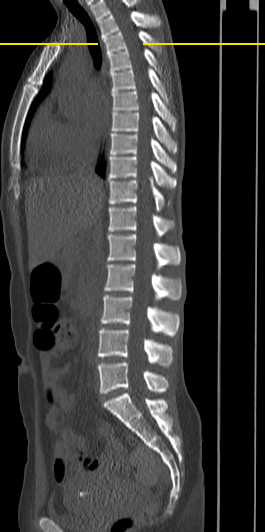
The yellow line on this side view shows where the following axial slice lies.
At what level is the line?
The line crosses the T4 vertebral body.
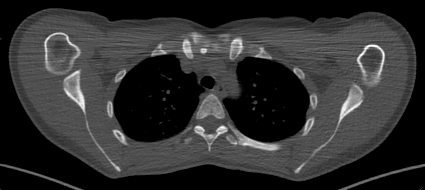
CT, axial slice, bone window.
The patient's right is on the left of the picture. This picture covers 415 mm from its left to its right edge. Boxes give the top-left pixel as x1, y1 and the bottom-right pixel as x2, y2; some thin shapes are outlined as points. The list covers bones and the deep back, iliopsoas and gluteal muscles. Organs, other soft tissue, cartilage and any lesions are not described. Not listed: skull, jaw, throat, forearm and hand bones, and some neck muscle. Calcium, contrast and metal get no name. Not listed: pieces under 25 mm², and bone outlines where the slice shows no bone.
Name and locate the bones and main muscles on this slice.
On this slice:
- T4 vertebra: x1=197 y1=93 x2=224 y2=119 and x1=194 y1=129 x2=227 y2=149
- Part of T5: x1=226 y1=135 x2=236 y2=143 and x1=217 y1=126 x2=225 y2=131 and x1=195 y1=126 x2=204 y2=129
- Left 1st rib: x1=252 y1=46 x2=271 y2=59
- Left 2nd rib: x1=294 y1=69 x2=304 y2=79
- Left 3rd rib: x1=309 y1=95 x2=316 y2=108
- Left 4th rib: x1=302 y1=118 x2=313 y2=136
- Left 5th rib: outline 227,123 243,136 260,143 277,144 277,148 266,150 242,145 227,126
- Right 1st rib: x1=151 y1=44 x2=168 y2=56
- Right 2nd rib: x1=115 y1=70 x2=125 y2=82
- Right 3rd rib: x1=108 y1=101 x2=113 y2=117
- Right 4th rib: x1=114 y1=130 x2=127 y2=145
- Sternum: x1=190 y1=32 x2=230 y2=53
- Left clavicle: x1=226 y1=36 x2=245 y2=58
- Right clavicle: x1=180 y1=39 x2=196 y2=57
- Left humerus: x1=356 y1=43 x2=385 y2=87
- Right humerus: x1=43 y1=32 x2=81 y2=75
- Left scapula: outline 352,83 363,91 361,103 340,122 331,139 309,158 333,133 340,108 and x1=295 y1=161 x2=307 y2=172
- Right scapula: outline 74,70 80,70 89,129 119,170 97,146 87,129 82,111 63,89 64,78
- Left deep back muscles: x1=214 y1=138 x2=241 y2=157
- Right deep back muscles: x1=178 y1=137 x2=205 y2=154